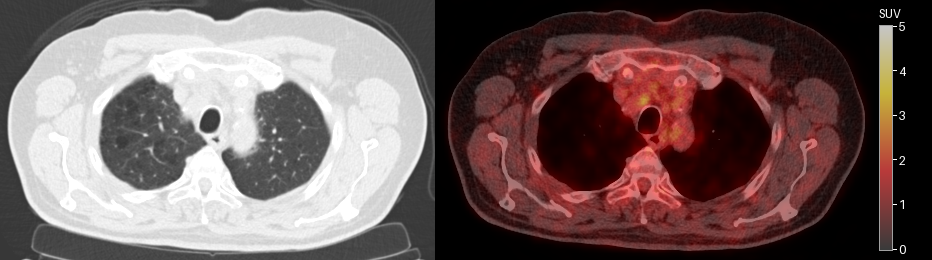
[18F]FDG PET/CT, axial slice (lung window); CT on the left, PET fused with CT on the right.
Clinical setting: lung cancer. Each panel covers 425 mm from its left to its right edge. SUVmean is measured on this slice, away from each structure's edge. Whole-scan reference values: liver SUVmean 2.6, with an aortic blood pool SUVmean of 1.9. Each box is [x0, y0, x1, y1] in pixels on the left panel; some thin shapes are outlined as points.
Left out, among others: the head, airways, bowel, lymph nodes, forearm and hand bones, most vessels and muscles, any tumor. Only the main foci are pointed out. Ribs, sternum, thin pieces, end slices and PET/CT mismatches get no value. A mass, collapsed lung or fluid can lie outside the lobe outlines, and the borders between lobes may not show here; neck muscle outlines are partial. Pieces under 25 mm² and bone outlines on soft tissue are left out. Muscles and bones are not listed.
Chest.
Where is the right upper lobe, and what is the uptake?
At [100, 76, 205, 189]; SUVmean about 0.4, well below the liver.
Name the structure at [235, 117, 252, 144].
Aorta.
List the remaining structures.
Left upper lobe: [221, 82, 329, 200]; SUVmean about 0.5, well below the liver